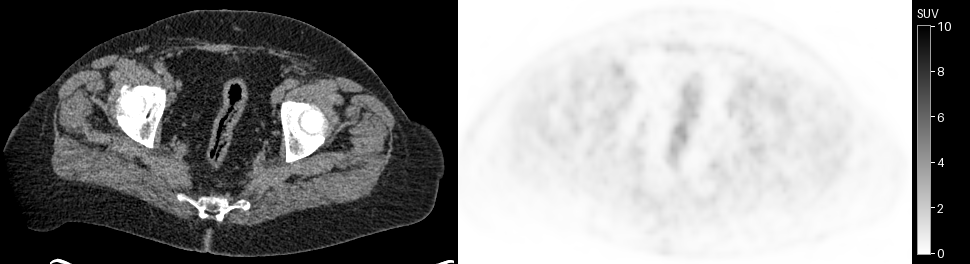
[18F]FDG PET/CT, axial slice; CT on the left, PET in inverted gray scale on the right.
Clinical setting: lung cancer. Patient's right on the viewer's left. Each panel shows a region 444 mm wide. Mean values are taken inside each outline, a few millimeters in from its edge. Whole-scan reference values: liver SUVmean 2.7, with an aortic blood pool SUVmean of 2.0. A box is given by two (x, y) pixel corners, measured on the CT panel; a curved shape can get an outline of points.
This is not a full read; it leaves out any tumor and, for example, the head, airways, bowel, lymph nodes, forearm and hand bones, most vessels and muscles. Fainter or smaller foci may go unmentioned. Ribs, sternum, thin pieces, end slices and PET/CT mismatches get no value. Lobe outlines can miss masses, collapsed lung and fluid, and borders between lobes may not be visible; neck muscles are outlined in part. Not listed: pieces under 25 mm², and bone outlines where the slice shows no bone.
Pelvic level.
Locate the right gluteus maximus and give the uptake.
At (55, 143)-(182, 213); SUVmean 0.7.
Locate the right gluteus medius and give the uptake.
At (58, 94)-(102, 142); SUVmean 1.1.
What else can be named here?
Right femur: (116, 91)-(142, 115)
Sacrum: outline (178, 194) (194, 200) (201, 197) (225, 198) (229, 205) (245, 200) (250, 205) (245, 210) (231, 208) (218, 221) (218, 212) (214, 208) (206, 210) (207, 216) (201, 217) (200, 211) (191, 202) (178, 199); SUVmean 1.0
Left ilium and acetabulum: (280, 100)-(323, 162); SUVmean 1.3
Left gluteus medius: (311, 126)-(380, 171); SUVmean 1.0
Left gluteus minimus: (328, 111)-(353, 147)
Left iliopsoas: (289, 81)-(347, 100); SUVmean 1.1
Right external iliac or femoral artery: (154, 61)-(165, 73)
Right external iliac or femoral vein: (163, 72)-(173, 87)
Left gluteus maximus: (251, 160)-(380, 221); SUVmean 0.7
Left external iliac or femoral artery: (284, 78)-(297, 88)
Left femur: (302, 107)-(327, 133)
Right ilium and acetabulum: (118, 86)-(165, 147); SUVmean 1.1
Right gluteus minimus: outline (98, 88) (102, 92) (103, 104) (116, 120) (120, 133) (112, 130) (97, 113) (94, 92)
Right iliopsoas: (115, 58)-(159, 84); SUVmean 1.0
Left external iliac or femoral vein: (271, 85)-(285, 104)